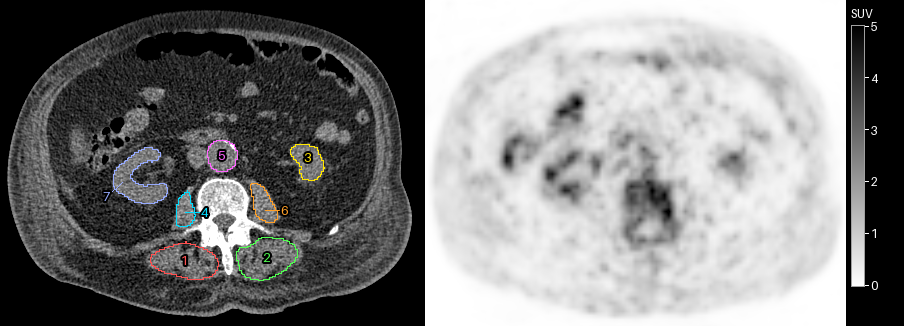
[18F]FDG PET/CT, axial slice; left: CT; right: PET, darker meaning more uptake.
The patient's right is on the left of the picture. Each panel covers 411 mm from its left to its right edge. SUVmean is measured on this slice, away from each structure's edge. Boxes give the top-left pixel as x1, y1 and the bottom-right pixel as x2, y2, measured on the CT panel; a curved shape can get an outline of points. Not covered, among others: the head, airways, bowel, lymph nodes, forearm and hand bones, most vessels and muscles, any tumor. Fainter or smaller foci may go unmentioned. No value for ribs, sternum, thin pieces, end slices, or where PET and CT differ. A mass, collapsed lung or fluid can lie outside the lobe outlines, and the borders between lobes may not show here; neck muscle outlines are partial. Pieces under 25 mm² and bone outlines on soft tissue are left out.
Abdominal level.
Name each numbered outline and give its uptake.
1: right deep back muscles, SUVmean 0.7
2: left deep back muscles, SUVmean 0.7
3: left kidney, SUVmean 2.2
4: right psoas, SUVmean 0.7
5: aorta, SUVmean 1.9
6: left psoas, SUVmean 1.2
7: right kidney, SUVmean 2.5
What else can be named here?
Liver: x1=71 y1=130 x2=84 y2=160
Inferior vena cava: x1=187 y1=146 x2=207 y2=168; SUVmean 1.4
Vertebrae (parts of two levels): x1=182 y1=178 x2=270 y2=246 and outline 215,231 223,235 227,244 230,243 228,235 233,232 237,232 243,241 227,246 232,257 230,273 225,271 222,263 221,247 217,243 208,245 211,234; SUVmean 3.3
Left rib: x1=330 y1=226 x2=337 y2=233